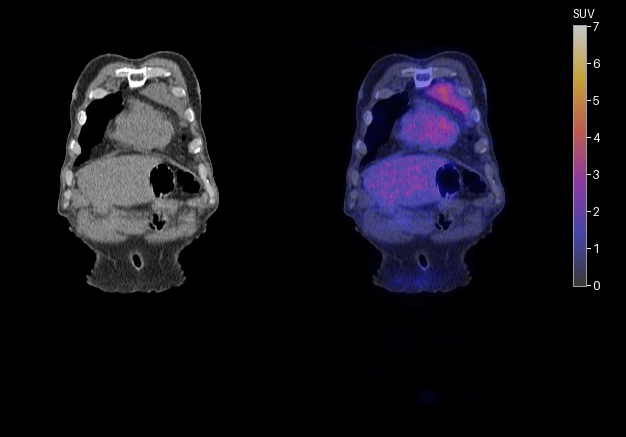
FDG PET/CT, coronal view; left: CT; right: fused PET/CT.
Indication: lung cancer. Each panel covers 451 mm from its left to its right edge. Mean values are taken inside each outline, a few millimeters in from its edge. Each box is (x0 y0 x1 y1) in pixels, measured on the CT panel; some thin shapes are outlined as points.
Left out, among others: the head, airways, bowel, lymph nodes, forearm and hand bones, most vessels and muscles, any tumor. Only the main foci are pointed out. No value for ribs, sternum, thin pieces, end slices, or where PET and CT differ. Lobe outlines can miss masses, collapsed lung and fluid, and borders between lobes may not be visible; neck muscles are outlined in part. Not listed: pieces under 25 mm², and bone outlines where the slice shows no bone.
The plane lies in the front part of the trunk.
| Structure | Location | Uptake |
|---|---|---|
| liver | (76 154 160 235) | mean SUV 1.9 |
| lower lobe of the right lung | (74 158 80 162) | - |
| middle lobe of the right lung | (78 105 119 158) | mean SUV 0.4 |
| upper lobe of the right lung | (88 94 120 108) | - |
| stomach with its contents | (149 163 174 198) and (149 214 161 228) | mean SUV 0.7 |
| heart muscle | (152 118 173 145) | - |
| left ventricle | (160 131 165 140) | - |
| right ventricle | (115 101 160 149) | mean SUV 2.0 |
| sternum | (127 68 146 87) | - |
| right ribs | (78 113 84 119) and (71 141 73 147) | - |
| left rib | (189 111 192 121) | - |
Focal uptake in the chest, left of the midline, at (148 84 178 110): SUV up to 3.8 here.